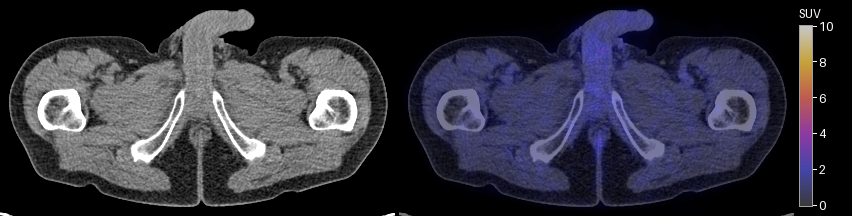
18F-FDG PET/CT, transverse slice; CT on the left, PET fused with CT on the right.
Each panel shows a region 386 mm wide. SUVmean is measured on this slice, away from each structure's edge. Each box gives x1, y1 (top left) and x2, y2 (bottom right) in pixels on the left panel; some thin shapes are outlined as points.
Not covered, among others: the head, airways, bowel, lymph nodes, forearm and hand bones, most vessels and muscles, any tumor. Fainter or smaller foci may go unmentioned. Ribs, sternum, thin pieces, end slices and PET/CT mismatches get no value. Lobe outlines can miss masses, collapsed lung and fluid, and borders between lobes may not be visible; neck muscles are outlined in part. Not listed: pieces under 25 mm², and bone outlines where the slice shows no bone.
Pelvic level.
| Structure | Location | Uptake |
|---|---|---|
| left gluteus maximus | x1=231 y1=138 x2=348 y2=190 | SUVmean about 0.7 |
| right gluteus maximus | x1=55 y1=138 x2=166 y2=189 | SUVmean about 0.8 |
| left inferior pubic (ischiopubic) ramus and ischium | outline 212,91 222,98 223,107 234,126 247,138 265,145 263,155 249,160 232,143 215,110 | SUVmean about 1.0 |
| right inferior pubic (ischiopubic) ramus and ischium | outline 181,90 182,110 159,152 148,161 134,160 132,145 160,130 | SUVmean about 0.8 |
| left femur | x1=309 y1=89 x2=357 y2=130 | SUVmean about 0.6 |
| right femur | x1=37 y1=89 x2=85 y2=131 | SUVmean about 0.6 |